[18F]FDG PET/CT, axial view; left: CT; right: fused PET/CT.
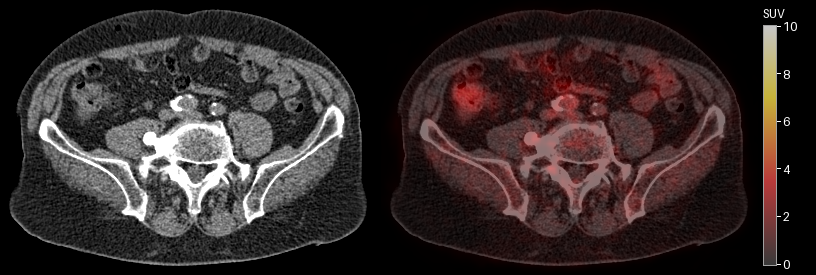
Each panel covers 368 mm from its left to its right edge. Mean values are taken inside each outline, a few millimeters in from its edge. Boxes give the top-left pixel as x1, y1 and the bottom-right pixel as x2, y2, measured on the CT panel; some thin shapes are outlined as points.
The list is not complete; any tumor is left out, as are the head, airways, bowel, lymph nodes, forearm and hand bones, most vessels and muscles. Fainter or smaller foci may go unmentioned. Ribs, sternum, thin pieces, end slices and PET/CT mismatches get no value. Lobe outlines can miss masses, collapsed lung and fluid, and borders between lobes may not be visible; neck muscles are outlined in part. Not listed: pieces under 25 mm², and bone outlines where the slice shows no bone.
The slice passes through the pelvis.
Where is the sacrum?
At x1=138 y1=165 x2=147 y2=177 and x1=242 y1=172 x2=247 y2=180.
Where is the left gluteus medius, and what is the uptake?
At x1=268 y1=141 x2=338 y2=206; SUVmean 1.0.
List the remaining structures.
Left deep back muscles: x1=203 y1=196 x2=241 y2=234; SUVmean 0.7
Left common iliac artery: x1=209 y1=102 x2=225 y2=115
Right deep back muscles: x1=151 y1=185 x2=188 y2=234; SUVmean 0.7
Right common iliac artery: x1=171 y1=95 x2=196 y2=111; SUVmean 2.2
Right gluteus medius: outline 43,144 107,176 121,190 122,200 111,203 69,184 41,151; SUVmean 0.9
Left ilium: outline 331,104 336,105 344,116 341,135 335,135 313,154 275,178 262,199 264,214 248,223 243,199 254,183 258,168 269,162 293,158 302,152 319,131; SUVmean 1.1
Left iliac vein: x1=178 y1=110 x2=202 y2=120
Left iliopsoas: x1=231 y1=113 x2=270 y2=154 and outline 315,124 318,126 313,137 298,152 287,157 265,160 266,156 280,148 298,145; SUVmean 0.7
Vertebra: x1=145 y1=122 x2=248 y2=214; SUVmean 1.2
Right iliacus: x1=92 y1=148 x2=111 y2=157
Right psoas: x1=108 y1=119 x2=154 y2=155; SUVmean 0.8
Right common iliac vein: x1=158 y1=107 x2=176 y2=120
Right ilium: outline 45,118 53,121 60,134 80,152 94,158 127,162 137,186 147,195 144,220 123,212 128,203 125,193 107,172 61,152 41,138 38,130; SUVmean 1.2